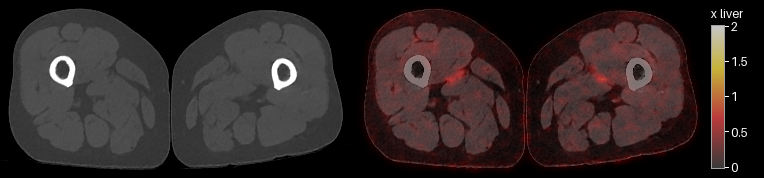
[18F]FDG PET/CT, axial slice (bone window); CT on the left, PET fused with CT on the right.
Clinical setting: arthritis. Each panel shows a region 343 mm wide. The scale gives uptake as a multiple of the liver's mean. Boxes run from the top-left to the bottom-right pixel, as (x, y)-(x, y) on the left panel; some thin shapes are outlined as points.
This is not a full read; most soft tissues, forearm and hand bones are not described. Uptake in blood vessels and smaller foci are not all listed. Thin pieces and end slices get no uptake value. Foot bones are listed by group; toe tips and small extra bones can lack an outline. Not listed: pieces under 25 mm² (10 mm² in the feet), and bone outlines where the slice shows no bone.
Thigh level.
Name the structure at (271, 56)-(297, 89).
Left femur, about 0.1 x liver.
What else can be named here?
Right femur: (48, 53)-(76, 86); about 0.1 x liver